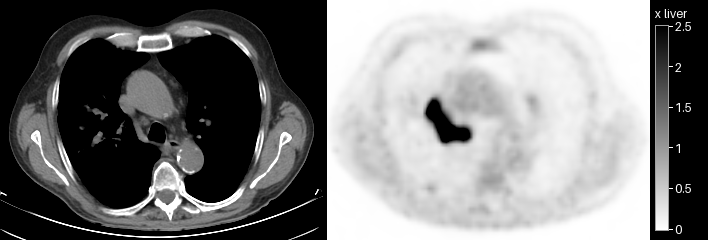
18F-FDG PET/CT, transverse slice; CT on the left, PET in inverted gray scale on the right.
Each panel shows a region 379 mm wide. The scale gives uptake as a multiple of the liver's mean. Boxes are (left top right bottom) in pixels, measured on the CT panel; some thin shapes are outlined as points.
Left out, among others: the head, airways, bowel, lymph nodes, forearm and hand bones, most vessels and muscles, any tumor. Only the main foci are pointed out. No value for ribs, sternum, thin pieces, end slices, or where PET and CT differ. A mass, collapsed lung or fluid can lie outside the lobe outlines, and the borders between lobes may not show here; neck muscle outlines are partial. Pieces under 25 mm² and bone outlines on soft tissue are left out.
Thoracic level.
| Structure | Location | Uptake |
|---|---|---|
| left lower lobe | (185 169 238 202) | mean uptake 0.2 times the liver's |
| right lower lobe | (80 146 160 207) | mean uptake 0.3 times the liver's |
| left upper lobe | (158 36 260 181) | mean uptake 0.2 times the liver's |
| right upper lobe | (58 40 151 175) | mean uptake 0.2 times the liver's |
| aorta | (129 71 173 117) and (177 141 203 173) | mean uptake 0.7 times the liver's |
| left deep back muscles | (175 209 197 221) | - |
| right deep back muscles | (140 209 165 222) | mean uptake 0.5 times the liver's |
| left scapula | outline 283,132 290,135 290,139 281,146 276,161 268,171 250,187 251,183 264,173 276,158 280,136 | - |
| right scapula | outline 35,131 38,131 40,135 40,143 44,157 65,177 67,184 46,163 40,147 31,137 | - |
| sternum | (138 33 171 51) | - |
| vertebrae (parts of two levels) | (153 163 178 190) and (155 195 180 207) and (160 206 175 218) and (184 206 198 212) | mean uptake 0.8 times the liver's |
| right ribs | (69 42 80 54) and (52 82 57 107) and (58 142 74 181) and outline 151,187 154,191 153,197 133,214 115,214 108,211 135,206 149,195 | - |
| left ribs | (232 39 250 56) and (259 83 265 104) and (255 132 262 161) and outline 182,184 185,192 191,197 209,204 223,201 240,188 243,189 240,195 230,203 201,210 180,194 | - |
An area of increased uptake lies in the right lung field, in or next to the right upper lobe, covering (97 97 144 143); peak above 2.5 times the liver's mean, the top of the scale.